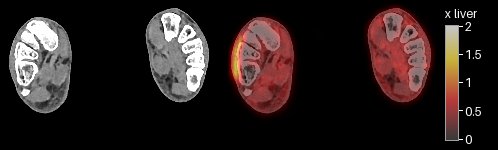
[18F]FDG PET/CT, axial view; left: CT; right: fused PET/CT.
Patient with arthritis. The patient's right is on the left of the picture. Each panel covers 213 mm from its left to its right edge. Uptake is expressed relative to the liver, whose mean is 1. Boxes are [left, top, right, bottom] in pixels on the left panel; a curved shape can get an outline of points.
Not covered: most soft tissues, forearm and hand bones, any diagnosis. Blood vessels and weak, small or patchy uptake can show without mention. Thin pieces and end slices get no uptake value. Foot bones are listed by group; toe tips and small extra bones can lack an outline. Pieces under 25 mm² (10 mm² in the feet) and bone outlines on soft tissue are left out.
Ankle or foot level.
The left metatarsals are at [162, 12, 204, 91], about 0.2 x liver. The right metatarsals are at [23, 89, 28, 94]. The right tarsal bones are at [15, 21, 57, 85], about 0.2 x liver outside the focus.
Focal uptake at the edge of the right tarsal bones, at [10, 36, 21, 79]: up to 1.5 x liver. A blood vessel, other physiologic uptake, inflammation or a lesion can look like this.